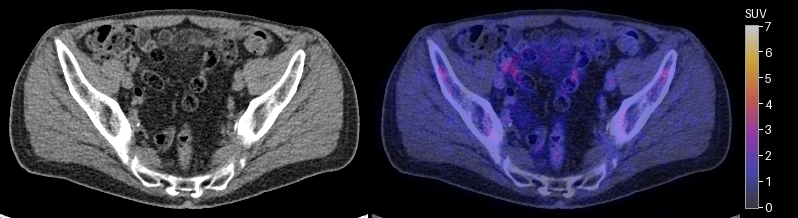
[18F]FDG PET/CT, axial slice; left: CT; right: fused PET/CT.
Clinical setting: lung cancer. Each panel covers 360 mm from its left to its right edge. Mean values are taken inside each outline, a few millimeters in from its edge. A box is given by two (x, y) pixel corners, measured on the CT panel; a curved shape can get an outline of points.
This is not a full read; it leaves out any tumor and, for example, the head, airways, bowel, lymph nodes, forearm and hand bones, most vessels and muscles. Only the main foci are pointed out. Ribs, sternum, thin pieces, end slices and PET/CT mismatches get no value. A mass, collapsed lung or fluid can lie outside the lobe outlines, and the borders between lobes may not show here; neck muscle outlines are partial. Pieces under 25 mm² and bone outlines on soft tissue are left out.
The slice passes through the pelvis.
[{"structure": "left external iliac artery", "location": "(234, 70)-(241, 77)"}, {"structure": "right external iliac artery", "location": "(124, 71)-(129, 75)"}, {"structure": "left external iliac vein", "location": "(233, 78)-(243, 90)"}, {"structure": "right iliac vein", "location": "(122, 76)-(132, 87)"}, {"structure": "left gluteus maximus", "location": "outline (335, 122) (335, 140) (327, 151) (271, 167) (238, 186) (231, 184) (256, 159) (273, 148)", "uptake": "SUVmean 0.7"}, {"structure": "right gluteus maximus", "location": "outline (31, 125) (95, 148) (117, 162) (140, 184) (133, 186) (86, 164) (45, 157) (34, 147)", "uptake": "SUVmean 0.7"}, {"structure": "left gluteus medius", "location": "outline (321, 56) (329, 58) (337, 78) (337, 120) (304, 135) (268, 143) (275, 131) (315, 94)", "uptake": "SUVmean 0.9"}, {"structure": "right gluteus medius", "location": "outline (37, 59) (43, 62) (53, 100) (98, 141) (31, 124) (27, 112) (27, 85) (31, 65)", "uptake": "SUVmean 0.9"}, {"structure": "left gluteus minimus", "location": "outline (313, 53) (320, 56) (314, 87) (292, 114) (278, 121) (282, 108) (298, 90) (305, 65)", "uptake": "SUVmean 0.9"}, {"structure": "right gluteus minimus", "location": "outline (47, 50) (52, 50) (64, 84) (83, 108) (89, 123) (77, 118) (54, 92) (45, 64)", "uptake": "SUVmean 1.0"}, {"structure": "left iliopsoas", "location": "(242, 39)-(301, 92)", "uptake": "SUVmean 1.0"}, {"structure": "right iliopsoas", "location": "(67, 41)-(123, 94)", "uptake": "SUVmean 1.0"}, {"structure": "left ilium", "location": "outline (299, 50) (304, 53) (303, 69) (294, 94) (260, 138) (244, 143) (238, 125) (248, 105) (279, 81)", "uptake": "SUVmean 1.6"}, {"structure": "right ilium", "location": "outline (56, 39) (70, 51) (84, 78) (120, 107) (129, 124) (126, 161) (71, 94) (57, 55)", "uptake": "SUVmean 1.5"}, {"structure": "sacrum", "location": "outline (134, 159) (159, 175) (182, 179) (210, 175) (201, 182) (202, 187) (206, 187) (213, 176) (231, 162) (233, 174) (223, 189) (204, 187) (198, 197) (193, 197) (186, 189) (179, 189) (177, 194) (171, 195) (164, 178) (160, 179) (161, 186) (142, 183) (131, 169)", "uptake": "SUVmean 0.7"}]